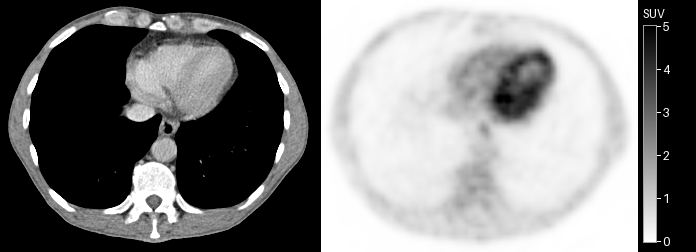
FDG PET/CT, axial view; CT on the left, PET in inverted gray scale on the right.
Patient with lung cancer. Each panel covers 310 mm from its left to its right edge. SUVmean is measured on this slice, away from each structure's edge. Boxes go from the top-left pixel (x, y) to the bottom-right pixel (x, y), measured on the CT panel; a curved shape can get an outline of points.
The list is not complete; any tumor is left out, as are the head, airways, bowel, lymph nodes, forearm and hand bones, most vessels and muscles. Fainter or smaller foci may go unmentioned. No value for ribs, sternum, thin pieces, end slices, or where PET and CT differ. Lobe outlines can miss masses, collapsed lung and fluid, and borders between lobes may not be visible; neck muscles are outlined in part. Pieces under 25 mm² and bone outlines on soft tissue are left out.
Thoracic level.
Left lower lobe, (175, 64) to (282, 208), SUVmean 0.3. Right lower lobe (29, 61) to (160, 208): SUVmean 0.3. Right middle lobe, (44, 26) to (146, 77), SUVmean 0.2. The left upper lobe is at (210, 30) to (270, 71), SUVmean 0.2. Myocardium, outline (210, 46) (231, 50) (236, 58) (236, 74) (216, 108) (202, 116) (187, 116) (175, 105) (172, 89) (189, 64), SUVmean 4.2. Right atrium: (140, 86) to (153, 97). The left ventricle is at (187, 52) to (229, 102), SUVmean 3.2. Right ventricle, (137, 41) to (209, 93), SUVmean 2.0. Aorta, (150, 138) to (176, 160), SUVmean 1.1. Inferior vena cava (127, 104) to (154, 122): SUVmean 1.2. Left deep back muscles (160, 215) to (217, 236): SUVmean 0.8. Right deep back muscles, (98, 217) to (149, 236), SUVmean 0.8. The sternum is at (152, 23) to (163, 29). The vertebrae (parts of two levels) are at (126, 163) to (177, 222) and (152, 221) to (159, 237), SUVmean 1.6. The right ribs are at (52, 27) to (74, 46) and (27, 74) to (37, 91) and (24, 109) to (29, 126) and (30, 144) to (37, 163) and (49, 189) to (72, 210) and (103, 195) to (133, 213). Left ribs: (241, 34) to (266, 49) and (277, 72) to (288, 93) and (284, 110) to (288, 128) and (277, 143) to (283, 160) and (241, 184) to (263, 208) and (175, 195) to (202, 213).